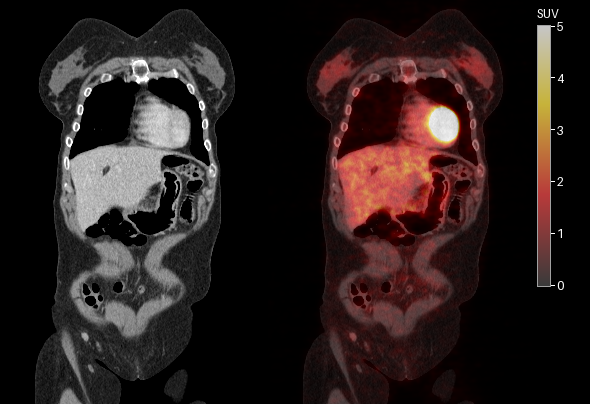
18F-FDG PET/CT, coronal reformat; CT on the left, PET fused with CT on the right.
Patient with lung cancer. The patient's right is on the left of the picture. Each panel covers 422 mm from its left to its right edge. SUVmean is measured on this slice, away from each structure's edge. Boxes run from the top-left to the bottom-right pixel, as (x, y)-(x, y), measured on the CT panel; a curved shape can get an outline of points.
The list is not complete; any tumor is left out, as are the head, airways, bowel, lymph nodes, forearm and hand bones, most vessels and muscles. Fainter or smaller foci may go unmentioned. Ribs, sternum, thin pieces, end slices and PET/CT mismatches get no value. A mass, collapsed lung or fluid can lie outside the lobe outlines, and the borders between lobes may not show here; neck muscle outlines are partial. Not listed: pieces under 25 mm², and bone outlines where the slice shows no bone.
The plane lies in the front part of the trunk.
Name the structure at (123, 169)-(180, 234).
Stomach with its contents, mean SUV 0.8, below the liver.
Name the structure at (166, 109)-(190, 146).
Heart muscle, peak above the display maximum of SUV 5.
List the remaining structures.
Right ventricle: (139, 97)-(172, 148); mean SUV 2.5, above the liver
Sternum: (133, 59)-(147, 82)
Upper lobe of the left lung: outline (160, 78) (177, 79) (195, 98) (199, 110) (201, 141) (207, 157) (196, 156) (190, 149) (192, 144) (192, 117) (189, 113) (182, 106) (167, 100) (148, 88) (150, 81); mean SUV 0.4, well below the liver
Upper lobe of the right lung: (92, 79)-(137, 95)
Lower lobe of the left lung: (197, 156)-(208, 163)
Right ribs: (101, 74)-(109, 80) and (84, 87)-(90, 95) and (77, 104)-(81, 114) and (73, 122)-(79, 130) and (66, 137)-(72, 146) and (64, 157)-(67, 168)
Liver: (70, 145)-(168, 230); mean SUV 2.0
Middle lobe of the right lung: (75, 92)-(133, 144); mean SUV 0.4, well below the liver
Left ventricle: (173, 119)-(184, 143)
Lower lobe of the right lung: (70, 141)-(96, 157)
Left ribs: (173, 69)-(177, 76) and (186, 84)-(193, 92) and (199, 101)-(203, 109) and (201, 119)-(207, 128) and (204, 139)-(210, 149) and (210, 164)-(215, 176)